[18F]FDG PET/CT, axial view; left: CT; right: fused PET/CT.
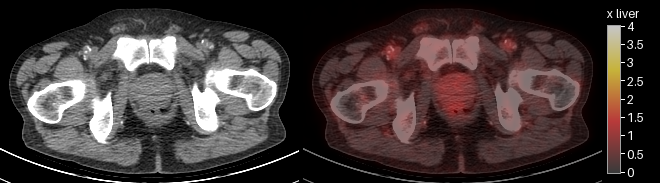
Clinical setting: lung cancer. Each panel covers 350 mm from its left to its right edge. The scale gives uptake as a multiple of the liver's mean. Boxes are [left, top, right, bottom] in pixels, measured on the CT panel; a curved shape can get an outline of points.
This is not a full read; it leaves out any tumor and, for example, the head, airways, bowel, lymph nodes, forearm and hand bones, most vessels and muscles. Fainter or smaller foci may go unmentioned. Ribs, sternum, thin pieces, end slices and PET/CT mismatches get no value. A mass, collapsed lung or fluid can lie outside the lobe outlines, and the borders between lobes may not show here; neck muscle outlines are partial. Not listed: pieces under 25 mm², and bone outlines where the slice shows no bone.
The slice passes through the pelvis.
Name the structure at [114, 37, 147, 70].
Right pubic bone, mean uptake 0.5 times the liver's.
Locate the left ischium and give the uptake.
At [192, 86, 218, 133]; mean uptake 0.4 times the liver's.
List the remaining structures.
Right femur: [28, 79, 85, 123]; mean uptake 0.3 times the liver's
Left pubic bone: [150, 37, 175, 69]; mean uptake 0.5 times the liver's
Left femoral artery: [204, 40, 212, 47]
Left gluteus maximus: [176, 118, 266, 161]; mean uptake 0.3 times the liver's
Left iliopsoas: [219, 48, 241, 66]; mean uptake 0.3 times the liver's
Right femoral artery: [83, 46, 89, 53]
Right ischium: [90, 96, 112, 142]; mean uptake 0.5 times the liver's
Right gluteus maximus: [40, 129, 139, 163]; mean uptake 0.3 times the liver's
Right iliopsoas: [55, 56, 80, 76]; mean uptake 0.3 times the liver's
Left femur: [205, 68, 275, 110]; mean uptake 0.2 times the liver's